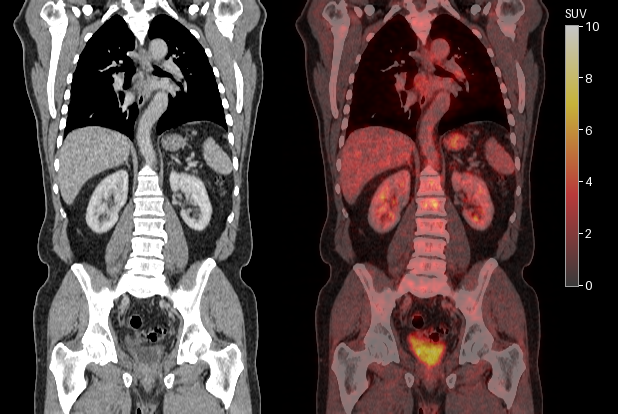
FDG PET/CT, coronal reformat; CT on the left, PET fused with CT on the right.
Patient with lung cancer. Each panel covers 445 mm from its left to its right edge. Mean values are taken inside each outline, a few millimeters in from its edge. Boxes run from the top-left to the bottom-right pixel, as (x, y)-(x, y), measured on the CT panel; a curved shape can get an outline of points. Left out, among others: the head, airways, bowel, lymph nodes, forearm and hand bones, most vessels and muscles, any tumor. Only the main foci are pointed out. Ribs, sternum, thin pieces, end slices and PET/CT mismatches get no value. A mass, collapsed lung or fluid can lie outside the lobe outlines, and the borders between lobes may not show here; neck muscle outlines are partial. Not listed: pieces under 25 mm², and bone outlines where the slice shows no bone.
The plane lies in the back part of the trunk.
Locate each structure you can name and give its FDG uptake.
The left adrenal is at (168, 161)-(171, 164). The right adrenal is at (125, 159)-(129, 168). Bladder, (128, 347)-(162, 359), SUV up to 8.6 here. Left kidney (170, 170)-(211, 229): mean SUV 2.7. Right kidney, (85, 169)-(127, 233), mean SUV 2.7. Liver (58, 127)-(129, 203): mean SUV 2.5. Lower lobe of the left lung, (156, 81)-(226, 134), mean SUV 0.6. The lower lobe of the right lung is at (64, 92)-(138, 138), mean SUV 0.6. Middle lobe of the right lung, (68, 84)-(113, 110), mean SUV 0.5. Upper lobe of the left lung, (148, 15)-(214, 81), mean SUV 0.7. Upper lobe of the right lung (71, 15)-(133, 91): mean SUV 0.6. Spleen (202, 139)-(231, 173): mean SUV 2.1. Stomach with its contents, (161, 135)-(185, 149), mean SUV 3.8. The aorta is at (137, 92)-(168, 160) and (150, 39)-(167, 61), mean SUV 1.9. Portal or splenic vein: (188, 161)-(196, 166). Pulmonary artery at (162, 62)-(174, 68) and (115, 79)-(122, 85). Left gluteus medius, (207, 268)-(241, 338), mean SUV 1.0. Right gluteus medius (48, 270)-(78, 346): mean SUV 1.0. Left gluteus minimus, outline (203, 296) (206, 298) (208, 317) (213, 329) (220, 337) (220, 342) (217, 342) (209, 334) (203, 323) (200, 310), mean SUV 1.3. Right gluteus minimus, outline (81, 296) (84, 298) (88, 309) (87, 327) (77, 342) (64, 344) (65, 341) (71, 341) (74, 338) (78, 329), mean SUV 1.3. Left psoas muscle, (164, 199)-(185, 265), mean SUV 0.9. The left iliopsoas muscle is at (182, 264)-(195, 286). Right psoas muscle, (106, 200)-(132, 267), mean SUV 1.0. Right iliopsoas muscle, (85, 264)-(105, 286), mean SUV 1.0. The left iliac bone and acetabulum are at (176, 259)-(214, 364), mean SUV 1.1. Left ischiopubic ramus and ischium (164, 373)-(173, 387): mean SUV 0.7. Right iliac bone and acetabulum outline (75, 262) (76, 264) (81, 264) (89, 277) (89, 284) (95, 292) (100, 292) (102, 288) (107, 288) (110, 308) (108, 309) (106, 321) (115, 352) (115, 362) (103, 362) (103, 348) (94, 342) (86, 344) (83, 340) (83, 335) (90, 321) (90, 309) (78, 277) (71, 269) (72, 264): mean SUV 1.0. The right ischiopubic ramus is at (123, 373)-(131, 387). The sacrum is at (109, 274)-(176, 301), mean SUV 2.3. Left clavicle at (189, 4)-(197, 14). Right clavicle: (82, 6)-(91, 14). The left femur is at (190, 341)-(242, 407), mean SUV 0.6. Right femur (49, 341)-(104, 413): mean SUV 0.6. The left humerus is at (213, 0)-(242, 23), mean SUV 0.7. The right humerus is at (40, 0)-(65, 25), mean SUV 0.7. The left scapula is at (234, 64)-(242, 111) and (215, 19)-(233, 38) and (201, 2)-(207, 14), mean SUV 1.5. Right scapula outline (66, 17) (66, 29) (61, 39) (53, 79) (52, 96) (55, 115) (52, 117) (49, 111) (47, 93) (52, 48) (49, 26) (58, 26) and (72, 6)-(79, 16): mean SUV 1.4. The vertebrae (parts of 9 levels) are at outline (122, 0) (129, 0) (130, 5) (136, 13) (144, 11) (145, 14) (128, 16) (128, 11) (125, 8) (125, 4) (123, 3) (122, 6) and (144, 0)-(161, 8) and (128, 17)-(148, 31) and (134, 32)-(145, 42) and (139, 165)-(154, 173) and (135, 176)-(160, 194) and (133, 199)-(163, 214) and (133, 219)-(166, 241) and (131, 238)-(162, 258) and (125, 257)-(162, 276), mean SUV 2.7 outside the foci. Right ribs at (102, 6)-(117, 20) and (123, 15)-(127, 21) and (85, 34)-(91, 40) and (74, 54)-(77, 63) and (67, 75)-(71, 83) and (64, 90)-(69, 98) and (62, 105)-(66, 113) and (60, 118)-(64, 128) and (57, 137)-(61, 147) and (55, 159)-(58, 169) and (53, 184)-(57, 192) and (60, 208)-(64, 216). Left ribs: (161, 0)-(175, 16) and (148, 15)-(151, 18) and (191, 30)-(198, 36) and (205, 49)-(210, 55) and (213, 67)-(218, 76) and (218, 84)-(223, 93) and (221, 99)-(227, 108) and (225, 114)-(231, 125) and (228, 133)-(232, 143) and (233, 157)-(237, 168) and (235, 185)-(237, 194) and (228, 212)-(232, 222).
Increased uptake in or close to the bladder lies at (128, 335)-(161, 366); SUV up to 8.6 here. Increased uptake in or close to the left kidney lies at (190, 215)-(196, 220), (196, 187)-(199, 194) and (199, 210)-(201, 213); brightest of these: SUV up to 5.4 here. On PET there is increased uptake at (96, 206)-(102, 213), (97, 187)-(105, 203) and (107, 212)-(111, 218), in or next to the right kidney (brightest of these: SUV up to 5.6 here).
Focal uptake in the spine, at (147, 199)-(155, 209): SUV up to 5.9 here. A focus of increased uptake lies in the spine, at (147, 180)-(151, 184); SUV up to 5.2 here. There is a focus of increased uptake in the spine (SUV up to 5.2 here), at (140, 202)-(145, 207). A focus of increased uptake lies in the chest, left of the midline, next to the upper lobe of the left lung, at (173, 71)-(177, 76); SUV up to 4.0 here.